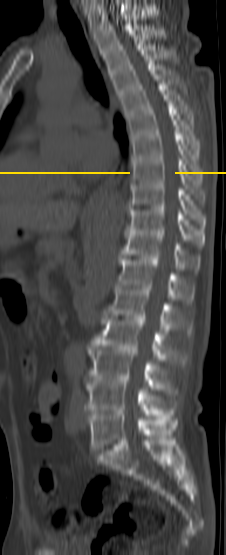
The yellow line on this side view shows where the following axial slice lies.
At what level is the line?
The line runs through the body of T8.
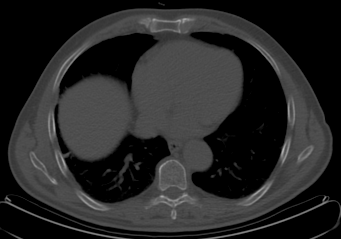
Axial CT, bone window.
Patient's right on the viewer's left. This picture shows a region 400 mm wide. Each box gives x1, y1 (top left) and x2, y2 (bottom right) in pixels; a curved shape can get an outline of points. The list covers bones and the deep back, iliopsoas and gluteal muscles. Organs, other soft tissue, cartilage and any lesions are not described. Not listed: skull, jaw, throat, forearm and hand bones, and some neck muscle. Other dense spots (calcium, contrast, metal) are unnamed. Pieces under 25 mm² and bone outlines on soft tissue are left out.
On this slice:
- Part of T7: x1=171 y1=209 x2=175 y2=218
- T8 vertebra: x1=158 y1=160 x2=186 y2=190 and x1=146 y1=194 x2=199 y2=207
- Left 5th rib: x1=252 y1=43 x2=280 y2=74
- Left 6th rib: x1=288 y1=100 x2=294 y2=126
- Left 7th rib: x1=280 y1=139 x2=289 y2=164
- Left 8th rib: outline 269,182 271,183 267,190 255,201 248,205 237,204 247,199
- Right 5th rib: outline 80,48 84,48 70,63 57,87 53,89 62,65
- Right 6th rib: x1=48 y1=112 x2=55 y2=141
- Right 7th rib: x1=56 y1=152 x2=66 y2=176
- Right 8th rib: x1=78 y1=192 x2=108 y2=210
- Sternum: x1=151 y1=19 x2=182 y2=32
- Left scapula: x1=298 y1=146 x2=312 y2=161
- Right scapula: x1=30 y1=153 x2=56 y2=183
- Left deep back muscles: x1=179 y1=205 x2=218 y2=219
- Right deep back muscles: x1=130 y1=204 x2=168 y2=219